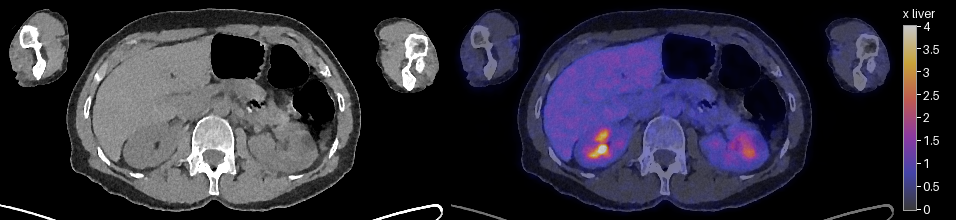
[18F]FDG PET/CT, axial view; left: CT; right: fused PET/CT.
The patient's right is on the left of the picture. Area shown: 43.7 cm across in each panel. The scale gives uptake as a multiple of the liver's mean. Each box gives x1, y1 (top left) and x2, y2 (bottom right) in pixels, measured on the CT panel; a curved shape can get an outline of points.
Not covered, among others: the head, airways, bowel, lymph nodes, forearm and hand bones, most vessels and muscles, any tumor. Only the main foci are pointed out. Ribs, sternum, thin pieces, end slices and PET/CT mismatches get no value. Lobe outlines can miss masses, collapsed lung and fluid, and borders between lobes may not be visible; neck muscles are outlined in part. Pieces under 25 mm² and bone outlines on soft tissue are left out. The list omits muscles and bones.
Abdominal level.
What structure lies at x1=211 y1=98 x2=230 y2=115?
Aorta, mean uptake 0.8 times the liver's.
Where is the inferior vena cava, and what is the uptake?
At x1=182 y1=99 x2=204 y2=113; mean uptake 0.7 times the liver's.
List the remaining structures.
Liver: x1=93 y1=36 x2=210 y2=161; here 1.0 times the whole liver's mean
Left kidney: x1=250 y1=125 x2=316 y2=169; mean uptake 1.3 times the liver's
Stomach: x1=210 y1=33 x2=267 y2=80; mean uptake 0.2 times the liver's
Right kidney: x1=124 y1=124 x2=175 y2=167; mean uptake 1.7 times the liver's
Pancreas: x1=199 y1=79 x2=253 y2=95 and x1=266 y1=107 x2=287 y2=120; mean uptake 0.7 times the liver's
On PET there is increased uptake at x1=292 y1=146 x2=303 y2=156, in or next to the left kidney (peak uptake 2.6 times the liver's mean). On PET there is increased uptake at x1=136 y1=129 x2=158 y2=158, in or next to the right kidney (peak over 4 x liver, where the scale ends).